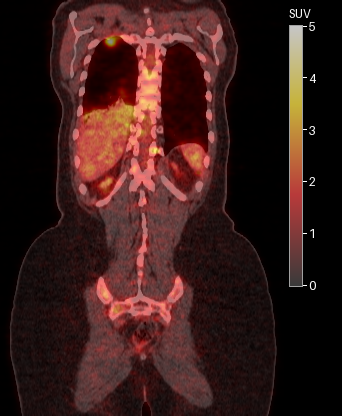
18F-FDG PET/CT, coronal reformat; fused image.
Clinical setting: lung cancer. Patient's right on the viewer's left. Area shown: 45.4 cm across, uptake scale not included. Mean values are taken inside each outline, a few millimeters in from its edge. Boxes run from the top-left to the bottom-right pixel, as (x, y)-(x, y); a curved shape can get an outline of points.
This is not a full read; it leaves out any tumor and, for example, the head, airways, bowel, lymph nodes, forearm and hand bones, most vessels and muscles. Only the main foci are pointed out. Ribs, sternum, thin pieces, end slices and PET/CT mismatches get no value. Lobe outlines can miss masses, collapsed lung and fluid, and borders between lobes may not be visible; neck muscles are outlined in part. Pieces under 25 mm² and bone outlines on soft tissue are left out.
The plane lies in the back part of the trunk.
Structures:
Left kidney: (172, 163)-(176, 170)
Right kidney: (100, 178)-(111, 186)
Liver: (78, 126)-(123, 181); SUVmean 2.1
Left lower lobe: (161, 43)-(207, 153); SUVmean 0.6, well below the liver
Right lower lobe: (82, 58)-(136, 111); SUVmean 0.9, below the liver
Right upper lobe: (86, 37)-(134, 93); SUVmean 0.5, well below the liver
Spleen: (181, 144)-(203, 170); SUVmean 2.3, similar to the liver
Left deep back muscles: (143, 180)-(182, 299) and (153, 15)-(171, 36); SUVmean 0.7
Right deep back muscles: (103, 187)-(140, 299) and (126, 15)-(146, 36); SUVmean 0.6
Left gluteus maximus: (154, 294)-(210, 404); SUVmean 0.5
Right gluteus maximus: (76, 287)-(130, 408); SUVmean 0.6
Left ilium: (167, 275)-(182, 301); SUVmean 1.7
Right ilium: (96, 277)-(111, 303); SUVmean 2.2
Sacrum and coccyx: (109, 287)-(170, 321) and (141, 354)-(144, 359); SUVmean 1.7
Left scapula: outline (197, 26) (199, 26) (202, 32) (207, 32) (209, 36) (213, 36) (216, 33) (217, 26) (220, 26) (221, 35) (215, 43) (215, 53) (218, 63) (216, 63) (213, 43) (210, 37) (198, 31)
Right scapula: outline (72, 11) (75, 13) (74, 27) (76, 30) (81, 32) (82, 30) (86, 30) (87, 28) (92, 29) (88, 33) (82, 33) (75, 43) (75, 53) (72, 62) (71, 76) (70, 66) (71, 60) (73, 59) (74, 55) (73, 43) (75, 40) (75, 32) (73, 31) (69, 18) (69, 15)
Vertebrae (parts of 17 levels): (144, 9)-(147, 12) and (147, 19)-(149, 25) and (145, 28)-(153, 35) and (131, 34)-(170, 46) and (143, 45)-(144, 57) and (155, 45)-(158, 63) and (140, 66)-(158, 81) and (138, 81)-(158, 95) and (137, 97)-(158, 110) and (138, 112)-(144, 121) and (150, 112)-(155, 123) and (136, 124)-(140, 136) and (151, 127)-(155, 138) and (129, 139)-(138, 153) and (149, 142)-(156, 155) and (129, 157)-(154, 190) and (129, 180)-(132, 190) and (151, 180)-(154, 190) and (138, 189)-(144, 205) and (142, 214)-(146, 231) and (139, 234)-(146, 252) and (137, 253)-(142, 265) and (137, 270)-(141, 274); SUVmean 2.2
Right ribs: (121, 36)-(130, 42) and (88, 39)-(97, 50) and (136, 47)-(140, 55) and (84, 56)-(89, 65) and (138, 60)-(141, 70) and (80, 71)-(85, 80) and (137, 77)-(139, 85) and (79, 88)-(83, 96) and (136, 92)-(138, 100) and (77, 107)-(81, 115) and (134, 107)-(136, 115) and (130, 124)-(134, 132) and (73, 129)-(77, 140) and (126, 142)-(130, 149) and (74, 156)-(78, 168) and (112, 172)-(125, 192) and (79, 184)-(85, 194) and (96, 197)-(109, 205)
Left ribs: (170, 34)-(191, 42) and (160, 47)-(165, 55) and (196, 52)-(204, 61) and (158, 60)-(161, 72) and (204, 71)-(208, 81) and (158, 75)-(160, 85) and (206, 92)-(210, 102) and (158, 94)-(159, 100) and (156, 107)-(160, 117) and (206, 111)-(210, 121) and (157, 126)-(161, 132) and (208, 133)-(212, 141) and (158, 148)-(162, 155) and (204, 156)-(207, 166) and outline (161, 176) (165, 176) (167, 181) (173, 187) (185, 195) (184, 200) (180, 200) (169, 188) (164, 185) and (196, 182)-(201, 190)
A focus of increased uptake lies in the right lung field, in or next to the right upper lobe, at (106, 37)-(114, 44); peak SUV 4.9 in this picture.